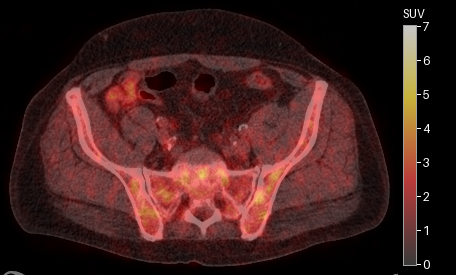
[18F]FDG PET/CT, transverse slice; fused image.
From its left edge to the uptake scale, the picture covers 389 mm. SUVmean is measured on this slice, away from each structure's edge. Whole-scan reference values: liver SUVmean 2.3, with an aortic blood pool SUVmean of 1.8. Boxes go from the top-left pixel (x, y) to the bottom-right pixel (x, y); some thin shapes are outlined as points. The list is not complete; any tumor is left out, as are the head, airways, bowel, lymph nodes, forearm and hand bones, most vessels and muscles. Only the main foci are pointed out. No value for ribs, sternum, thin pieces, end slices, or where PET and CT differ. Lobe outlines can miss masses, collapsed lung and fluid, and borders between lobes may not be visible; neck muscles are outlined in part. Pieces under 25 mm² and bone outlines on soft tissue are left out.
The slice passes through the pelvis.
| Structure | Location | Uptake |
|---|---|---|
| left iliac artery | (239, 124) to (246, 134) | - |
| right iliac artery | (156, 116) to (168, 126) | - |
| left iliac vein | (230, 138) to (249, 155) | mean SUV 1.6, below the liver |
| right iliac vein | (156, 128) to (168, 143) | - |
| left paraspinal muscles | (212, 224) to (234, 238) | mean SUV 0.9 |
| right paraspinal muscles | (169, 219) to (197, 238) | mean SUV 1.3 |
| left gluteus maximus | (269, 201) to (355, 238) | mean SUV 0.6 |
| right gluteus maximus | (53, 201) to (134, 238) | mean SUV 0.7 |
| left gluteus medius | (276, 105) to (355, 207) | mean SUV 1.1 |
| right gluteus medius | (41, 122) to (129, 211) | mean SUV 1.1 |
| left gluteus minimus | outline (327, 93) (334, 96) (337, 109) (325, 149) (314, 161) (296, 166) (315, 143) (321, 105) | mean SUV 1.1 |
| right gluteus minimus | outline (66, 110) (74, 119) (81, 147) (94, 164) (79, 160) (73, 152) (64, 121) | mean SUV 1.3 |
| left iliopsoas muscle | (247, 85) to (314, 161) | mean SUV 1.1 |
| right iliopsoas muscle | (89, 104) to (155, 164) | mean SUV 1.1 |
| left iliac bone | outline (316, 81) (325, 81) (326, 89) (314, 143) (278, 184) (262, 231) (247, 240) (241, 237) (243, 232) (239, 224) (255, 195) (258, 170) (260, 172) (263, 165) (275, 164) (292, 151) (303, 131) | mean SUV 2.6 |
| right iliac bone | outline (73, 87) (80, 90) (92, 138) (101, 151) (119, 164) (143, 170) (146, 194) (162, 218) (162, 238) (147, 240) (143, 237) (124, 184) (82, 147) (75, 115) (66, 98) (66, 93) | mean SUV 2.5 |
| sacrum | (144, 161) to (258, 235) | mean SUV 2.6 |